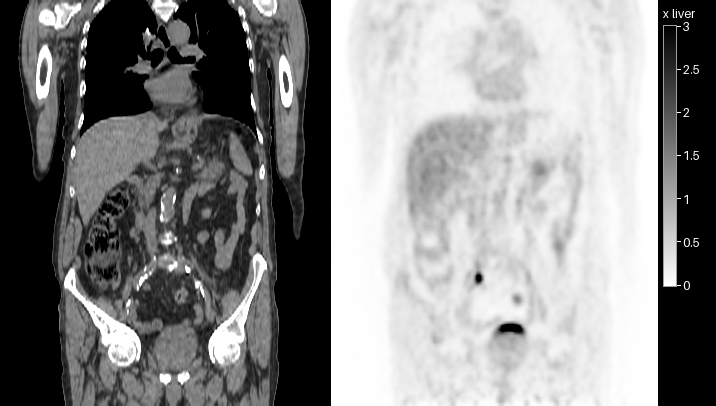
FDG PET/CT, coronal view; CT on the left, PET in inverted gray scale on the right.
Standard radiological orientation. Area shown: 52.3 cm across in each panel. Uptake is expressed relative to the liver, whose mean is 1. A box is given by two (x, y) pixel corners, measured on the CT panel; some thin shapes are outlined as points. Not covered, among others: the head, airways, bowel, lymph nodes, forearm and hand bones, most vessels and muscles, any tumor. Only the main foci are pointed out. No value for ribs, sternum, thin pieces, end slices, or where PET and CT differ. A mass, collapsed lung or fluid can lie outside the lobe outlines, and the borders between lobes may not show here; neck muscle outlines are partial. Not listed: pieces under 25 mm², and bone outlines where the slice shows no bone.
The plane lies in the middle of the trunk.
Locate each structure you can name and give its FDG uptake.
Urinary bladder, (155, 328)-(195, 368), peak over 3 x liver, where the scale ends. The liver is at (74, 116)-(167, 224), mean uptake on this slice 1.0 times the whole liver's mean. Left lower lobe (204, 97)-(255, 130): mean uptake 0.1 times the liver's. Right lower lobe (81, 84)-(150, 133): mean uptake 0.1 times the liver's. The right middle lobe is at (86, 62)-(141, 93), mean uptake 0.2 times the liver's. The left upper lobe is at (174, 0)-(250, 102), mean uptake 0.2 times the liver's. Right upper lobe (86, 0)-(156, 68): mean uptake 0.2 times the liver's. The pancreas is at (140, 175)-(162, 205) and (196, 159)-(225, 180), mean uptake 0.9 times the liver's. Spleen (229, 134)-(252, 174): mean uptake 0.6 times the liver's. Stomach, (166, 119)-(197, 149), mean uptake 0.7 times the liver's. Left atrium (150, 72)-(190, 102): mean uptake 0.7 times the liver's. Aorta, (160, 187)-(175, 221) and (170, 22)-(190, 43), mean uptake 0.7 times the liver's. Left common iliac artery at (178, 256)-(192, 271). The left iliac artery is at outline (196, 281) (198, 281) (198, 283) (201, 284) (202, 287) (205, 287) (206, 293) (209, 297) (209, 305) (206, 305) (201, 290) (198, 286) (196, 286). Right iliac artery: outline (152, 259) (154, 259) (154, 268) (150, 274) (141, 281) (138, 289) (134, 289) (134, 278) (139, 272) (144, 271) (146, 265) (149, 265) and (124, 300)-(131, 318). Left iliac vein: outline (167, 256) (173, 256) (174, 259) (179, 259) (179, 261) (182, 262) (182, 274) (179, 274) (179, 272) (176, 271) (177, 262) (172, 261) (172, 259) (167, 258) and (206, 306)-(213, 324). Left common iliac vein: (153, 244)-(157, 252). Right common iliac vein at (147, 240)-(152, 255). Right iliac vein: (127, 309)-(132, 324). The inferior vena cava is at (144, 209)-(155, 239) and (138, 112)-(156, 121), mean uptake 0.6 times the liver's. Portal and splenic vein: (146, 162)-(160, 174) and (191, 162)-(198, 171). Pulmonary artery, (181, 47)-(201, 55) and (138, 62)-(151, 71), mean uptake 0.6 times the liver's. The left gluteus medius is at (256, 275)-(268, 352), mean uptake 0.2 times the liver's. Right gluteus medius, (66, 300)-(83, 352), mean uptake 0.3 times the liver's. Left gluteus minimus, (246, 297)-(256, 355), mean uptake 0.2 times the liver's. The right gluteus minimus is at (76, 300)-(95, 349), mean uptake 0.3 times the liver's. The left iliopsoas is at outline (249, 269) (253, 272) (253, 280) (247, 296) (229, 315) (229, 318) (219, 324) (217, 315) (219, 314) (220, 306) (218, 305) (217, 308) (214, 308) (207, 284) (201, 272) (204, 272) (206, 277) (212, 281) (219, 296) (224, 297) (225, 294) (229, 293) (229, 290) (241, 289) and (228, 359)-(246, 393), mean uptake 0.3 times the liver's. Right iliopsoas, outline (129, 278) (131, 278) (132, 283) (127, 299) (124, 300) (122, 306) (122, 324) (113, 321) (105, 311) (102, 311) (101, 308) (98, 308) (97, 305) (94, 305) (84, 296) (86, 294) (87, 297) (92, 297) (93, 300) (108, 300) (109, 303) (118, 303) and (100, 365)-(114, 386), mean uptake 0.3 times the liver's. Left ilium and acetabulum outline (257, 253) (266, 262) (266, 268) (263, 269) (248, 306) (243, 325) (243, 339) (241, 343) (232, 343) (231, 339) (227, 339) (226, 343) (221, 343) (215, 350) (215, 361) (212, 361) (208, 352) (210, 337) (213, 336) (217, 328) (220, 328) (224, 322) (228, 322) (232, 318) (238, 306) (246, 299) (254, 280) (253, 259): mean uptake 0.4 times the liver's. Left pubic bone: (178, 372)-(188, 383). Right ilium and acetabulum, outline (70, 269) (72, 269) (74, 275) (77, 293) (84, 300) (88, 300) (89, 303) (96, 306) (97, 309) (105, 312) (113, 322) (119, 322) (120, 325) (130, 328) (135, 336) (138, 337) (140, 347) (138, 358) (133, 355) (131, 347) (125, 346) (124, 343) (112, 343) (111, 346) (110, 343) (103, 343) (100, 328) (93, 321) (89, 309) (65, 286) (65, 278), mean uptake 0.4 times the liver's. The right pubic bone is at (160, 375)-(169, 383). Left femur (214, 337)-(239, 364): mean uptake 0.2 times the liver's. The right femur is at (109, 340)-(135, 364), mean uptake 0.2 times the liver's. The left humerus is at (279, 56)-(292, 105), mean uptake 0.1 times the liver's. Right humerus (36, 47)-(51, 99) and (40, 9)-(55, 24): mean uptake 0.2 times the liver's. Left scapula (252, 0)-(275, 15): mean uptake 0.5 times the liver's. Right scapula (54, 3)-(83, 30): mean uptake 0.4 times the liver's. The vertebrae (parts of three levels) are at (153, 0)-(174, 8) and (156, 9)-(172, 21) and (164, 240)-(167, 243). The right ribs are at (94, 3)-(102, 11) and (84, 22)-(88, 33) and (81, 41)-(86, 49) and (80, 59)-(85, 68) and (80, 81)-(85, 96) and (78, 116)-(83, 127) and (71, 147)-(75, 158) and (70, 187)-(73, 196). Left ribs at (175, 6)-(177, 11) and (239, 9)-(244, 18) and (243, 22)-(248, 33) and (246, 41)-(250, 49) and (249, 59)-(253, 71) and (251, 97)-(254, 111) and (257, 131)-(261, 143) and (260, 166)-(264, 177).
Increased uptake in or close to the urinary bladder lies at (167, 325)-(192, 333); peak over 3 x liver, where the scale ends.
There is increased uptake at (144, 275)-(150, 283) (peak over 3 x liver, where the scale ends).